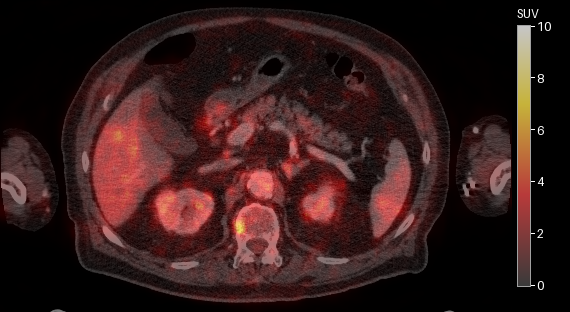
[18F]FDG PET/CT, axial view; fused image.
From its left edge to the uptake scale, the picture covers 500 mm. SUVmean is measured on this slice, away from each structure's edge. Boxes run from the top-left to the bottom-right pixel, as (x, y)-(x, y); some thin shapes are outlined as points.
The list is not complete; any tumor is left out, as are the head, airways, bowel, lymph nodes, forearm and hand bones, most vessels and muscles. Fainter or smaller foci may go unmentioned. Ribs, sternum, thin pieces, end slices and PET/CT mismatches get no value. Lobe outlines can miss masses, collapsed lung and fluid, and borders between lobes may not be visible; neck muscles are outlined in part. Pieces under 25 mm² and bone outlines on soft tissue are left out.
Abdominal level.
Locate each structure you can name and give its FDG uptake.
[{"structure": "left adrenal gland", "location": "(281, 161)-(307, 178)"}, {"structure": "gallbladder", "location": "(140, 93)-(182, 150)", "uptake": "SUVmean 1.3"}, {"structure": "left kidney", "location": "(303, 185)-(334, 220)", "uptake": "SUVmean 3.3"}, {"structure": "right kidney", "location": "(155, 188)-(213, 233)", "uptake": "SUVmean 3.2"}, {"structure": "liver", "location": "(92, 81)-(173, 226)", "uptake": "SUVmean 2.9"}, {"structure": "pancreas", "location": "outline (269, 96) (273, 96) (275, 105) (281, 99) (297, 102) (307, 108) (309, 116) (316, 114) (323, 124) (330, 125) (331, 130) (344, 131) (351, 142) (350, 152) (314, 143) (307, 135) (292, 130) (287, 120) (285, 123) (260, 117) (254, 121) (241, 120) (249, 105) and (351, 153)-(365, 160)", "uptake": "SUVmean 1.2"}, {"structure": "spleen", "location": "(369, 141)-(410, 237)", "uptake": "SUVmean 2.2"}, {"structure": "stomach", "location": "outline (269, 54) (283, 54) (290, 59) (290, 70) (279, 81) (230, 113) (220, 113) (219, 107) (209, 104) (209, 98) (217, 91) (245, 87) (258, 62)", "uptake": "SUVmean 0.7"}, {"structure": "aorta", "location": "(248, 170)-(273, 197)", "uptake": "SUVmean 3.4"}, {"structure": "inferior vena cava", "location": "(212, 159)-(233, 169)"}, {"structure": "portal and splenic vein", "location": "outline (306, 145) (319, 148) (347, 162) (354, 180) (346, 177) (333, 163) (312, 155) (306, 149) and (226, 122)-(254, 144) and (274, 124)-(291, 137)", "uptake": "SUVmean 1.5"}, {"structure": "left deep back muscles", "location": "(266, 256)-(331, 283)", "uptake": "SUVmean 0.8"}, {"structure": "right deep back muscles", "location": "(188, 259)-(251, 283)", "uptake": "SUVmean 0.9"}, {"structure": "left humerus", "location": "(490, 161)-(510, 194)", "uptake": "SUVmean 1.1"}, {"structure": "right humerus", "location": "(1, 173)-(25, 204)", "uptake": "SUVmean 1.0"}, {"structure": "vertebrae (parts of two levels)", "location": "(234, 204)-(282, 267) and (244, 256)-(253, 261) and (261, 256)-(271, 263)", "uptake": "SUVmean 2.4 outside the focus"}, {"structure": "right ribs", "location": "(83, 151)-(86, 170) and (103, 227)-(122, 246) and (172, 262)-(197, 267)"}, {"structure": "left ribs", "location": "(423, 142)-(428, 163) and (395, 214)-(413, 237) and (318, 257)-(347, 263)"}]
There is a focus of increased uptake in the spine (peak SUV 7.3 in this picture), at (236, 221)-(244, 233).